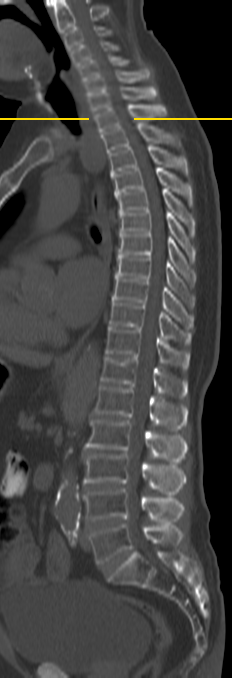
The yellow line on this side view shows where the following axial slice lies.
The line runs through the body of T1.
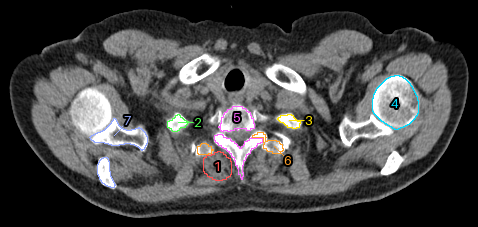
Axial CT, soft-tissue window.
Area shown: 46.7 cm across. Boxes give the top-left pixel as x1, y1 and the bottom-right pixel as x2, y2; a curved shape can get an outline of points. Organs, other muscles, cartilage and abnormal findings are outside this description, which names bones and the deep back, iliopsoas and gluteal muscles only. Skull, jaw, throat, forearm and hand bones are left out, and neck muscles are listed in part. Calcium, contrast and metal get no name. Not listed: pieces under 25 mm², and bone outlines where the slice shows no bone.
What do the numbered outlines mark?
1: right deep back muscles
2: right 1st rib
3: left 1st rib
4: left humerus
5: T1 vertebra
6: T2 vertebra
7: right scapula
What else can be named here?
Left 2nd rib: x1=279 y1=135 x2=289 y2=147
Left clavicle: x1=266 y1=64 x2=306 y2=95
Right clavicle: x1=178 y1=54 x2=219 y2=84
Right humerus: x1=72 y1=88 x2=113 y2=136
Left scapula: x1=340 y1=113 x2=394 y2=145 and x1=382 y1=152 x2=403 y2=174
Left deep back muscles: x1=247 y1=151 x2=279 y2=180